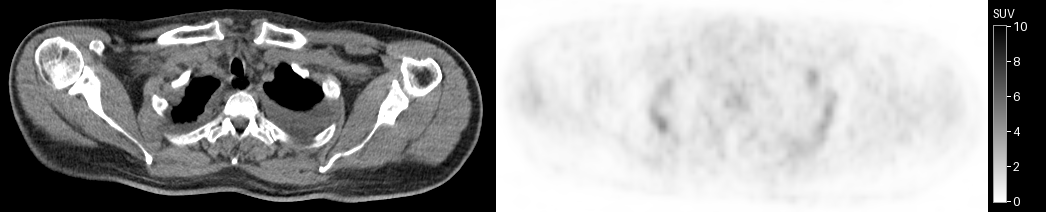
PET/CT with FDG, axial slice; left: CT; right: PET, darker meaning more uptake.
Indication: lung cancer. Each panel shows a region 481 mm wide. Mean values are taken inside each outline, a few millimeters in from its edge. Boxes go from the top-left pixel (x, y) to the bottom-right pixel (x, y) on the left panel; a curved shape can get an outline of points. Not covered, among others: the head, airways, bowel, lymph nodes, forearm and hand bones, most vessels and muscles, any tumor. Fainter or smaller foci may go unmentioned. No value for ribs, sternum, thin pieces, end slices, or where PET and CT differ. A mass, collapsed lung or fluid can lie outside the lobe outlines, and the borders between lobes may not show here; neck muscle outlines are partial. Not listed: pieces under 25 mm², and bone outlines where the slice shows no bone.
Level of the thoracic inlet.
The left upper lobe is at (264, 65) to (322, 110), SUVmean 0.9. Right upper lobe (172, 78) to (217, 123): SUVmean 0.8. Left thyroid lobe: (245, 48) to (255, 58). Right thyroid lobe at (224, 44) to (234, 55). Left deep back muscles, (243, 138) to (273, 166), SUVmean 1.0. The right deep back muscles are at (203, 134) to (233, 161), SUVmean 1.2. The left clavicle is at (256, 23) to (306, 48), SUVmean 1.1. Right clavicle, (157, 21) to (222, 43), SUVmean 1.0. The left humerus is at (398, 57) to (441, 97), SUVmean 0.5. The right humerus is at (35, 37) to (84, 88), SUVmean 0.5. Left scapula, outline (393, 81) (408, 98) (407, 105) (393, 123) (379, 126) (357, 150) (339, 156) (330, 167) (321, 171) (320, 167) (334, 153) (350, 150) (370, 134), SUVmean 1.2. Right scapula outline (85, 65) (98, 68) (104, 112) (151, 156) (149, 163) (137, 143) (91, 110) (81, 94) (68, 92) and (90, 41) to (103, 54): SUVmean 0.9. Vertebrae (parts of two levels) (224, 91) to (257, 115) and (208, 119) to (234, 141) and (244, 119) to (273, 144) and (232, 154) to (237, 163): SUVmean 2.2. The right ribs are at (172, 71) to (188, 87) and (154, 96) to (166, 113) and outline (220, 114) (221, 119) (206, 136) (188, 143) (177, 143) (169, 138) (187, 136) (192, 131) (215, 120). Left ribs: (292, 64) to (308, 77) and (323, 82) to (339, 98) and (258, 114) to (288, 141) and (311, 125) to (334, 146).
A focus of increased uptake lies in the lower neck or upper chest, right of the midline, next to a right rib, at (155, 110) to (172, 133); peak SUV 4.4 in this picture. There is a focus of increased uptake in the lower neck or upper chest, left of the midline, next to the left upper lobe (peak SUV 3.5 in this picture), at (312, 71) to (321, 85). There is a focus of increased uptake in the lower neck or upper chest, left of the midline, next to a left rib (peak SUV 3.4 in this picture), at (322, 103) to (335, 131).